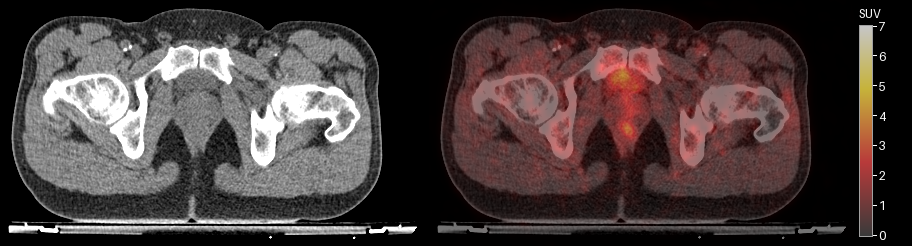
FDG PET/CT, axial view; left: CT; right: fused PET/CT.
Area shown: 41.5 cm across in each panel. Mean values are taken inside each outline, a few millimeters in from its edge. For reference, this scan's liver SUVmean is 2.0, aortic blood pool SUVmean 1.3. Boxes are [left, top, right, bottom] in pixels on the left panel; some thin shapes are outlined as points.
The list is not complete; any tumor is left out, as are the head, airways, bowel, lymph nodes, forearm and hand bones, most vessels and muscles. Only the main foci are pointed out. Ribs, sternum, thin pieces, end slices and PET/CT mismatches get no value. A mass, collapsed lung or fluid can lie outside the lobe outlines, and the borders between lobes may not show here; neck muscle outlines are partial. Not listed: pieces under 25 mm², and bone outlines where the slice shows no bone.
Pelvis.
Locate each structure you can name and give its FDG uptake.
Urinary bladder, [178, 72, 215, 89], peak SUV 4.1 in this picture. The left femoral artery is at [270, 45, 278, 55]. Right femoral artery at [121, 41, 130, 50]. Left femoral vein at [258, 48, 269, 61]. Right femoral vein at [131, 44, 141, 57]. The left gluteus maximus is at [219, 136, 366, 195], SUVmean 0.6. Right gluteus maximus, [27, 121, 172, 192], SUVmean 0.6. The right gluteus medius is at [41, 111, 50, 124]. Left iliopsoas [279, 50, 321, 78]: SUVmean 0.8. Right iliopsoas, [90, 41, 123, 66], SUVmean 0.9. Left ischium [251, 110, 284, 165]: SUVmean 1.2. Left pubic bone [200, 47, 231, 83]: SUVmean 1.6. Right acetabulum and ischium, [109, 77, 147, 159], SUVmean 1.3. Right pubic bone [154, 46, 198, 80]: SUVmean 1.7. Left femur [271, 83, 359, 141]: SUVmean 0.7. Right femur, [43, 73, 128, 125], SUVmean 0.8.